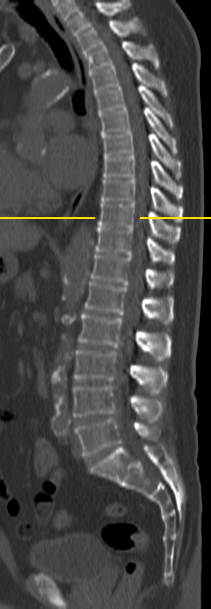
Sagittal CT along the spine; the yellow line, broken over the vertebra, marks the level of the next picture.
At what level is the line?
The slice is at T10.
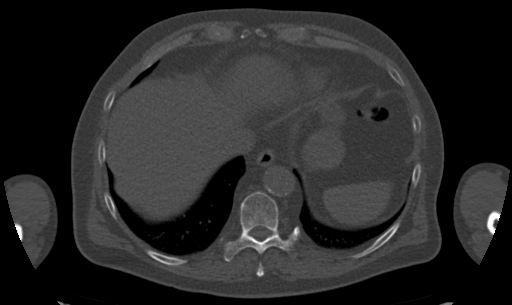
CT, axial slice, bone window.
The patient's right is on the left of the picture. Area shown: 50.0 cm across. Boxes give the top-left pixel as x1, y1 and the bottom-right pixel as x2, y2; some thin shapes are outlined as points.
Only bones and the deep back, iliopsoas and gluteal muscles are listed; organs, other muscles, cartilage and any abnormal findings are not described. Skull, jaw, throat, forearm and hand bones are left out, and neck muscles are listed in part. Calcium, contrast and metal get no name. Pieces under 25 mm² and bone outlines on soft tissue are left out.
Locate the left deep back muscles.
At x1=266 y1=251 x2=328 y2=276.
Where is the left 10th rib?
Outline 397,223 393,235 379,247 357,258 351,256 367,250 378,237 382,236 and x1=291 y1=231 x2=298 y2=237.
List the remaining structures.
Right 10th rib: x1=147 y1=251 x2=187 y2=264
Right 8th rib: x1=98 y1=140 x2=105 y2=164
Left 8th rib: x1=412 y1=116 x2=420 y2=132
Right 7th rib: x1=104 y1=93 x2=114 y2=110
Left humerus: x1=486 y1=210 x2=499 y2=233
Left 9th rib: x1=412 y1=165 x2=419 y2=187
Part of T9: x1=257 y1=262 x2=262 y2=275
Right 9th rib: x1=104 y1=194 x2=116 y2=219
T10 vertebra: x1=223 y1=193 x2=296 y2=261
Left 7th rib: x1=389 y1=68 x2=404 y2=85
Right deep back muscles: x1=197 y1=251 x2=254 y2=278